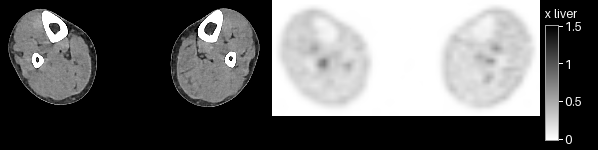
FDG PET/CT, transverse slice; CT on the left, PET in inverted gray scale on the right.
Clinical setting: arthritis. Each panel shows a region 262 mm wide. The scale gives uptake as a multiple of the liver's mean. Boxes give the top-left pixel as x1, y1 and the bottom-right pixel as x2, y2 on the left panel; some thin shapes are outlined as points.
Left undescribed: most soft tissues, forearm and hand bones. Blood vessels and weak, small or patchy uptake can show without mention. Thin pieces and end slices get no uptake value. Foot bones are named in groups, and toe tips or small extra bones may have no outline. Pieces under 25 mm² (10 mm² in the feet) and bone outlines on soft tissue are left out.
The slice passes through the lower legs.
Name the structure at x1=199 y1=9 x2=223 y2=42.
Left tibia, mean uptake 0.1 times the liver's.
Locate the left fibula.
At x1=225 y1=50 x2=236 y2=68.
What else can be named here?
Right tibia: x1=42 y1=11 x2=67 y2=42; mean uptake 0.1 times the liver's
Right fibula: x1=32 y1=52 x2=43 y2=68